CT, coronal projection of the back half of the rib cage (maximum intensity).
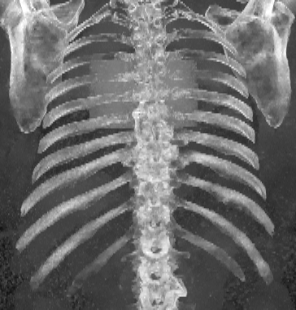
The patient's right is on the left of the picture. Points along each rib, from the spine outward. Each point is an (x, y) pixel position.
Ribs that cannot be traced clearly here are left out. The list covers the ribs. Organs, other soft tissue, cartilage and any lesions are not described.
Right 1st rib: (113, 5) (95, 15)
Right 2nd rib: (116, 19) (77, 31)
Right 3rd rib: (119, 37) (99, 37) (78, 43)
Right 4th rib: (121, 56) (100, 57) (79, 61)
Right 5th rib: (121, 77) (100, 77) (80, 81)
Right 6th rib: (122, 96) (101, 99) (81, 103)
Right 7th rib: (123, 117) (103, 121) (82, 126)
Right 8th rib: (125, 138) (104, 141) (84, 149)
Right 9th rib: (125, 156) (104, 161) (82, 172)
Right 10th rib: (124, 179) (102, 190) (81, 201)
Right 11th rib: (123, 207) (103, 219) (83, 234)
Right 12th rib: (125, 239) (104, 257) (84, 273)
Left 3rd rib: (177, 34) (198, 33) (219, 40)
Left 4th rib: (179, 54) (200, 54) (221, 57)
Left 5th rib: (179, 73) (200, 73) (221, 77)
Left 6th rib: (180, 92) (201, 94) (222, 99)
Left 7th rib: (181, 115) (202, 116) (223, 121)
Left 8th rib: (183, 135) (204, 139) (225, 146)
Left 9th rib: (183, 158) (204, 159) (224, 168)
Left 10th rib: (182, 177) (203, 184) (223, 195)
Left 11th rib: (181, 203) (203, 211) (224, 225)
Left 12th rib: (183, 233) (204, 243) (225, 258)